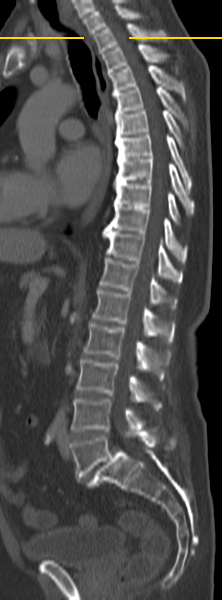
Sagittal CT along the spine; the yellow line, broken over the vertebra, marks the level of the next picture.
The slice is at T2.
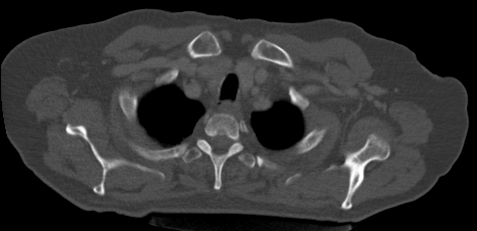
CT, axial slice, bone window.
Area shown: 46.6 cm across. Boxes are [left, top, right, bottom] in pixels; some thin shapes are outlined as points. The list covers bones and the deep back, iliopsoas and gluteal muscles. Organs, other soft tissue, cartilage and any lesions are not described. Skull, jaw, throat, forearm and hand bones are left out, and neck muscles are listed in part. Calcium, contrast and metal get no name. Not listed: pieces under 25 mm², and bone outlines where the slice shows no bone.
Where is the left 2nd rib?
At [297, 129, 323, 153] and [241, 123, 247, 131].
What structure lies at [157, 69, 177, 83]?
Right 1st rib.
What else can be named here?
Right scapula: outline 68,124 84,126 102,157 122,158 143,166 143,170 126,164 113,168 105,176 104,193 95,192 94,187 102,179 102,168 90,145 82,137 66,132
Right clavicle: [186, 32, 220, 57]
Left 3rd rib: [255, 156, 270, 167]
Right 2nd rib: [120, 92, 136, 119]
T2 vertebra: [204, 114, 239, 140] and outline 235,143 239,143 242,150 223,161 220,168 220,187 215,188 214,163 203,151 203,147 210,149 215,155 222,155 227,154
Left clavicle: [252, 40, 294, 68]
Right 3rd rib: [132, 144, 186, 159]
Part of T3: [183, 147, 200, 162] and [238, 154, 254, 167] and [198, 140, 210, 150]
Left scapula: [340, 133, 389, 209] and [326, 165, 337, 170]
Right deep back muscles: [181, 157, 211, 183]
Left 1st rib: [289, 87, 308, 108]
Left deep back muscles: [224, 160, 254, 187]